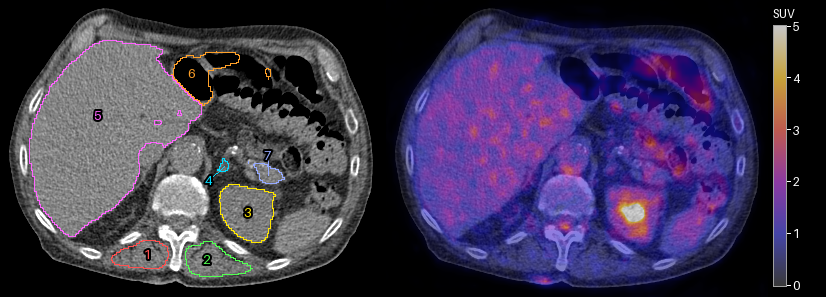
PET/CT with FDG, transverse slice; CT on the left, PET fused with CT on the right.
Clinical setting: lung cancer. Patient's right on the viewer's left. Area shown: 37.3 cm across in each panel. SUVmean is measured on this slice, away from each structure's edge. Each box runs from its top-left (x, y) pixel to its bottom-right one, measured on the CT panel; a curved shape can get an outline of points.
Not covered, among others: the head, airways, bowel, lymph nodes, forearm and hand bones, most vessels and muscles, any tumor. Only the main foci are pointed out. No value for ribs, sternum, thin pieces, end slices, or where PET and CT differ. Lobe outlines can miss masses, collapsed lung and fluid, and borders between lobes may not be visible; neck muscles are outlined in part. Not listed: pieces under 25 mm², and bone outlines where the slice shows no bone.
Abdomen.
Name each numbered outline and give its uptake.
1: right deep back muscles, SUVmean 0.8
2: left deep back muscles, SUVmean 0.8
3: left kidney, SUVmean 2.9
4: left adrenal gland
5: liver, SUVmean 1.6
6: stomach, SUVmean 0.6
7: pancreas, SUVmean 1.5
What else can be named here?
Right adrenal gland: (134, 166) to (150, 188)
Spleen: (276, 209) to (330, 253); SUVmean 1.6
Aorta: (171, 143) to (202, 173); SUVmean 1.6
Inferior vena cava: (139, 143) to (162, 165); SUVmean 2.0
Portal and splenic vein: (243, 168) to (255, 179)
Vertebrae (parts of two levels): (160, 175) to (205, 197) and (166, 211) to (184, 214) and (159, 225) to (167, 237) and (191, 225) to (198, 242) and (162, 231) to (193, 270); SUVmean 1.1
Right ribs: (29, 88) to (42, 110) and (20, 144) to (27, 173) and (36, 209) to (55, 231) and (120, 232) to (139, 244) and (80, 248) to (101, 258)
Left ribs: (345, 109) to (356, 131) and (351, 155) to (358, 174) and (322, 218) to (342, 240) and (225, 241) to (248, 253) and (268, 258) to (290, 268)
On PET there is increased uptake at (235, 203) to (258, 222), in or next to the left kidney (peak above SUV 5, the top of the scale).